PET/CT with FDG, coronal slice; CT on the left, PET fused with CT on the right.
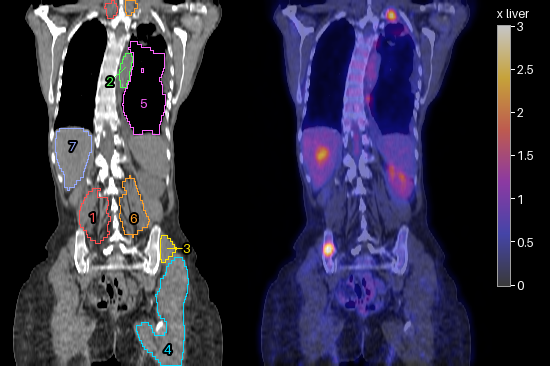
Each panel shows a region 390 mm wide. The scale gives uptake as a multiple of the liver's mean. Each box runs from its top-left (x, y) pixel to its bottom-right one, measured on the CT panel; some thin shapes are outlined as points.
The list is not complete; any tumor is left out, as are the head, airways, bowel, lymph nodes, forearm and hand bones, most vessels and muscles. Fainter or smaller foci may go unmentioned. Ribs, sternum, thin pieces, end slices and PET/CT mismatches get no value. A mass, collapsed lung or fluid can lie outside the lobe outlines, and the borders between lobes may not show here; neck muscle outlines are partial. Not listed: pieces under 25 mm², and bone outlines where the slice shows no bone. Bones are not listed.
The plane lies in the back part of the trunk.
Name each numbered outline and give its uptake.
1: right deep back muscles, mean uptake 0.3 times the liver's
2: aorta
3: left gluteus medius, mean uptake 0.3 times the liver's
4: left gluteus maximus, mean uptake 0.3 times the liver's
5: left lower lobe, mean uptake 0.4 times the liver's
6: left deep back muscles, mean uptake 0.3 times the liver's
7: liver, mean uptake on this slice 1.0 times the whole liver's mean outside the focus
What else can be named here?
Left kidney: (142, 178) to (162, 193)
Right lower lobe: (54, 53) to (102, 130); mean uptake 0.3 times the liver's
Left upper lobe: (131, 22) to (165, 52)
Right upper lobe: (64, 19) to (106, 65); mean uptake 0.3 times the liver's
Spleen: (131, 135) to (164, 177); mean uptake 0.8 times the liver's
Right gluteus maximus: (49, 247) to (92, 359); mean uptake 0.4 times the liver's
Right gluteus medius: (67, 238) to (74, 252)
Focal uptake in the right ilium, at (76, 244) to (84, 256): peak above 3 times the liver's mean, the top of the scale. Focal uptake in the lower neck or upper chest, left of the midline, next to the spine, at (138, 9) to (148, 21): peak uptake 2.8 times the liver's mean. A focus of increased uptake lies in the liver, at (70, 150) to (77, 159); peak uptake 2.4 times the liver's mean.